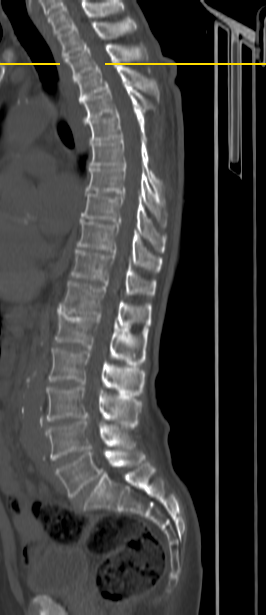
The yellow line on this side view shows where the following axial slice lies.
Level: T3.
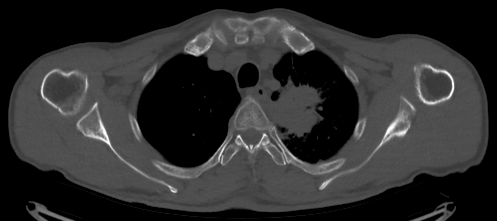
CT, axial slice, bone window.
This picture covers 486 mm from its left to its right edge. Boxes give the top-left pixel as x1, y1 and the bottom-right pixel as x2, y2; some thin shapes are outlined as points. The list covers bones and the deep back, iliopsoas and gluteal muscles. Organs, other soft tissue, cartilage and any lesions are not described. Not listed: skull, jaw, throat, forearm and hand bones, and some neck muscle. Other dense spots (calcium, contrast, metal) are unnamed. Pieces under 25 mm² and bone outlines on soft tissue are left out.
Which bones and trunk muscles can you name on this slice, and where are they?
The T3 vertebra is at x1=233 y1=98 x2=269 y2=130. The part of T4 is at outline 263,134 266,134 269,142 281,153 284,164 277,164 262,147 254,149 and outline 238,135 252,149 240,145 232,157 225,164 221,164 222,155 230,145 235,144 235,138. Left 1st rib at x1=291 y1=33 x2=313 y2=54. Left 2nd rib: x1=345 y1=67 x2=358 y2=84. Left 3rd rib: x1=354 y1=119 x2=365 y2=139. The left 4th rib is at outline 272,127 284,146 303,162 317,165 340,159 343,161 326,173 309,173 287,162 270,136. The right 1st rib is at x1=184 y1=34 x2=209 y2=56. The right 2nd rib is at x1=142 y1=66 x2=155 y2=86. Right 3rd rib at x1=130 y1=116 x2=141 y2=141. The right 4th rib is at outline 230,132 233,136 219,161 195,177 166,173 154,163 195,168 217,151. The sternum is at x1=223 y1=17 x2=278 y2=44. Right clavicle: x1=215 y1=27 x2=226 y2=45. The left humerus is at x1=413 y1=62 x2=454 y2=105. The right humerus is at x1=40 y1=68 x2=88 y2=117. Left scapula at outline 401,97 407,99 415,110 404,135 382,145 357,169 320,188 327,178 359,165 368,157 396,115. Right scapula at outline 95,102 114,149 146,174 176,188 175,192 142,175 106,144 85,136 78,129 78,118. The left deep back muscles are at x1=257 y1=155 x2=283 y2=182. The right deep back muscles are at x1=219 y1=154 x2=247 y2=182.